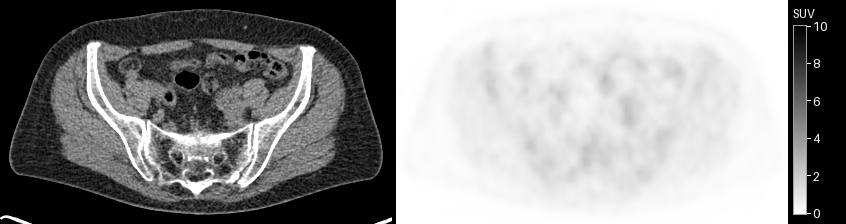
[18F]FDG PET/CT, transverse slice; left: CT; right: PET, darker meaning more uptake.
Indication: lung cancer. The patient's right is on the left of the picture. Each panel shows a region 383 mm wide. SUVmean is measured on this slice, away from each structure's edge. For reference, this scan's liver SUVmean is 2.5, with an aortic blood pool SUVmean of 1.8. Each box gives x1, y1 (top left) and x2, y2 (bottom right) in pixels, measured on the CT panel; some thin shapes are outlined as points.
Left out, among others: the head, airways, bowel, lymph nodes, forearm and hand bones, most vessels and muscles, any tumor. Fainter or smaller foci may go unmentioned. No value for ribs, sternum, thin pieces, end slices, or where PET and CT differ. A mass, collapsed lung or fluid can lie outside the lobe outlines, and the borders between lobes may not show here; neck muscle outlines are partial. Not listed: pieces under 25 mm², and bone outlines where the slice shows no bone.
Pelvis.
Left iliac artery: x1=233 y1=88 x2=240 y2=93. Right iliac artery: x1=129 y1=73 x2=137 y2=78. Left iliac vein: x1=227 y1=101 x2=245 y2=117. Right iliac vein: x1=153 y1=85 x2=160 y2=97. Left deep back muscles at x1=207 y1=187 x2=228 y2=200. Right deep back muscles: x1=161 y1=185 x2=186 y2=198. Left gluteus maximus outline 323,141 333,144 333,154 325,163 292,175 256,194 249,194 273,165: SUVmean 0.7. The right gluteus maximus is at outline 61,134 82,139 119,159 151,185 154,195 143,194 102,170 73,160 61,147, SUVmean 0.7. Left gluteus medius, outline 324,65 336,70 342,87 342,103 333,126 282,157 273,158 273,151 284,134 305,118 317,101, SUVmean 0.8. The right gluteus medius is at outline 61,70 69,71 72,90 80,106 117,134 123,145 122,152 106,149 88,137 69,132 58,123 53,112 52,87, SUVmean 0.7. The left gluteus minimus is at x1=312 y1=59 x2=319 y2=92. Right gluteus minimus, x1=75 y1=58 x2=97 y2=115, SUVmean 0.9. The left iliopsoas is at x1=241 y1=58 x2=302 y2=117, SUVmean 0.9. Right iliopsoas x1=100 y1=67 x2=154 y2=115: SUVmean 1.0. Left ilium, outline 301,47 314,48 308,100 280,134 260,174 246,186 241,186 238,182 249,167 247,159 252,149 253,127 279,114 297,92 303,73, SUVmean 1.4. Right ilium outline 90,42 99,42 95,64 100,86 109,103 120,113 139,118 145,124 145,164 151,180 146,180 133,166 120,134 90,100 87,92 87,45: SUVmean 1.4. Sacrum, x1=146 y1=124 x2=251 y2=195, SUVmean 1.3.